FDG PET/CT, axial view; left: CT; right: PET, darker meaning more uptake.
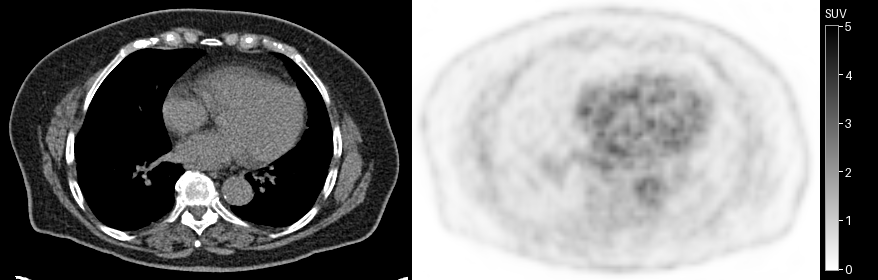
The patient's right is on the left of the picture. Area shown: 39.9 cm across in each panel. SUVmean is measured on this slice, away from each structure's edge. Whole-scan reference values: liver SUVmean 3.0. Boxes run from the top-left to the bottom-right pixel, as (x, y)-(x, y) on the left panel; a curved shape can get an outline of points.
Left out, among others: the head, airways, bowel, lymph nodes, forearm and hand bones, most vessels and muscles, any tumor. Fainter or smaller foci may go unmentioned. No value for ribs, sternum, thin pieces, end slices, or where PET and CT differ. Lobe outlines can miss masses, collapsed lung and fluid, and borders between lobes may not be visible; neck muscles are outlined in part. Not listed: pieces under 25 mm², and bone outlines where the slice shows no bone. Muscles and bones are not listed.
The slice passes through the chest.
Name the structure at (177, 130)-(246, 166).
Left atrium, mean SUV 2.1, below the liver.
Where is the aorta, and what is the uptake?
At (221, 177)-(253, 205); mean SUV 2.2, below the liver.
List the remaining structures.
Middle lobe of the right lung: (77, 49)-(199, 145); mean SUV 0.5, well below the liver
Left ventricle: (221, 92)-(296, 154); mean SUV 2.1, below the liver
Lower lobe of the right lung: (75, 141)-(183, 230); mean SUV 0.8, well below the liver
Lower lobe of the left lung: (232, 155)-(330, 227); mean SUV 0.8, well below the liver
Right atrium: (162, 84)-(211, 133); mean SUV 2.2, below the liver
Right ventricle: (197, 67)-(277, 113); mean SUV 1.8, below the liver
Upper lobe of the left lung: (281, 55)-(331, 159); mean SUV 0.5, well below the liver
Heart muscle: outline (276, 83) (295, 87) (304, 98) (304, 127) (287, 153) (272, 162) (254, 163) (249, 160) (249, 155) (268, 153) (290, 135) (297, 116) (295, 98) (290, 93) (278, 91) (264, 99) (251, 113) (226, 112) (263, 87); mean SUV 1.4, below the liver